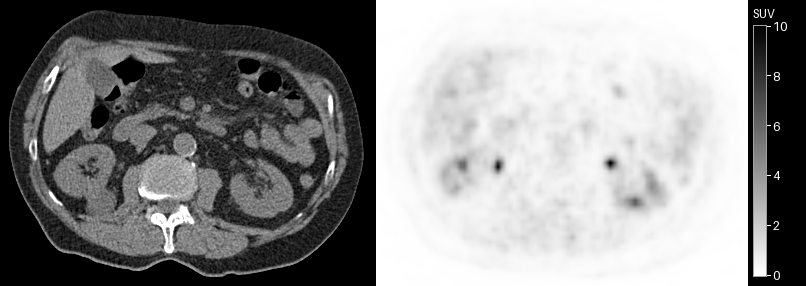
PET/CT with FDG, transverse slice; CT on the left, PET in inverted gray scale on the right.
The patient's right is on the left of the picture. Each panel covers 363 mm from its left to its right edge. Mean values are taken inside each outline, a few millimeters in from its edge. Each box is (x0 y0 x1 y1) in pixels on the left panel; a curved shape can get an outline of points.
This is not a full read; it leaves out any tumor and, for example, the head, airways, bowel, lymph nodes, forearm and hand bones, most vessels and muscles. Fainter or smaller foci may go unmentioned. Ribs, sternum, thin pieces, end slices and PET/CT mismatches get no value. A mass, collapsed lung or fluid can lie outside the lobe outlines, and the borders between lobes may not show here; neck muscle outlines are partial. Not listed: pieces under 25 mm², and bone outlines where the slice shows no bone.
Abdomen.
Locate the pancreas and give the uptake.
At (136 104 176 120); SUVmean 1.0.
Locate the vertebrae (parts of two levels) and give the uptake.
At (139 189 162 199) and (180 204 193 223) and (146 207 152 217) and (151 212 182 251); SUVmean 1.2.
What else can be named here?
Left kidney: (229 160 293 217); SUVmean 2.6
Inferior vena cava: (131 124 156 146); SUVmean 0.7
Gallbladder: (86 58 113 94); SUVmean 1.6
Aorta: (173 132 196 156); SUVmean 1.4
Right kidney: (54 144 115 210); SUVmean 1.7
Right ribs: (43 66 58 90) and (29 138 36 159) and (49 191 61 203)
Left rib: (325 163 333 179)
Liver: outline 106,46 147,50 172,60 143,62 131,53 108,66 92,57 85,69 88,83 95,91 90,114 55,150 46,151 43,124 63,74 89,52; SUVmean 1.5
Left deep back muscles: (176 220 241 256); SUVmean 0.9
Right psoas: (123 167 138 205); SUVmean 0.9
Left psoas: (199 169 218 206); SUVmean 0.6
Right deep back muscles: (85 218 162 253); SUVmean 0.9
Increased uptake in or close to the left kidney lies at (229 158 240 169), (251 197 265 206) and (274 183 277 189); highest among them: peak above SUV 10, the top of the scale. On PET there is increased uptake at (81 159 90 170) and (118 159 126 172), in or next to the right kidney (brightest of these: peak SUV 9.3 in this picture).